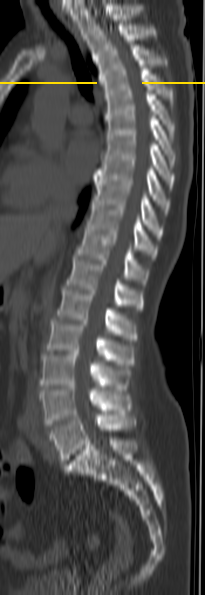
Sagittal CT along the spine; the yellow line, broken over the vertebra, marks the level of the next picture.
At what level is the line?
The line runs through the body of T4.
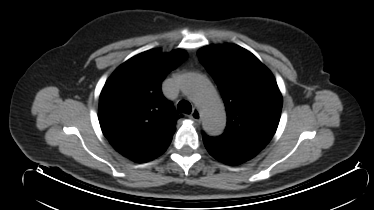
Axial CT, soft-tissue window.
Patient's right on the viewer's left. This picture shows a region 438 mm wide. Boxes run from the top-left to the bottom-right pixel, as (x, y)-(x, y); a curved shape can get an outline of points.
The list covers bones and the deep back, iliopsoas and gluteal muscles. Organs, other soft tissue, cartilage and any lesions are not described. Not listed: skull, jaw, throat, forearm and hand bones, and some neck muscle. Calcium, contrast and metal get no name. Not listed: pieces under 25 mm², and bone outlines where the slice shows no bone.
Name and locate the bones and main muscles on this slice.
Labeled structures:
- T4: (175, 121)-(197, 148) and (171, 154)-(200, 173)
- Left rib 2: (243, 44)-(260, 60)
- Left rib 3: (277, 76)-(284, 93)
- Left rib 4: (275, 114)-(285, 139)
- Right rib 2: (125, 46)-(150, 60)
- Right rib 3: (95, 77)-(105, 97)
- Right rib 4: (91, 112)-(102, 141)
- Sternum: (178, 33)-(207, 49)
- Left scapula: outline (304, 131) (314, 131) (315, 134) (311, 138) (303, 139) (288, 156) (271, 169) (268, 176) (250, 179) (254, 174) (265, 170) (285, 157) (294, 148)
- Right scapula: outline (70, 126) (78, 130) (84, 145) (90, 152) (106, 161) (123, 175) (114, 175) (110, 166) (94, 157) (84, 147) (77, 135) (66, 133) (63, 129) (64, 127)
- Left paraspinal muscles: (190, 162)-(213, 177)
- Right paraspinal muscles: (157, 162)-(182, 177)